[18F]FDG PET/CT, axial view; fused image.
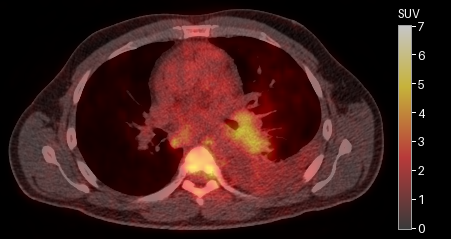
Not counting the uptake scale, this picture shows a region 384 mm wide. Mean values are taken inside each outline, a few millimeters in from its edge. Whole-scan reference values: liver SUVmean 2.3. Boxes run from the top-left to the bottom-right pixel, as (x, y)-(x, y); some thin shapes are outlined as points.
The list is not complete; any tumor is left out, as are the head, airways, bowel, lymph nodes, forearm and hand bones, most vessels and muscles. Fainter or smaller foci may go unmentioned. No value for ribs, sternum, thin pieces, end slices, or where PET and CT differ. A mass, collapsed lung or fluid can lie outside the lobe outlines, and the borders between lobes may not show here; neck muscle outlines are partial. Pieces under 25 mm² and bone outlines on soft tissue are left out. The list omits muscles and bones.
The slice passes through the chest.
Structures:
Left lower lobe: (268, 123)-(304, 146) and (288, 103)-(319, 117)
Right lower lobe: (77, 134)-(181, 194); SUVmean 0.6, well below the liver
Right middle lobe: (76, 83)-(149, 137); SUVmean 0.6, well below the liver
Left upper lobe: (211, 37)-(319, 134); SUVmean 1.1, below the liver
Right upper lobe: (86, 41)-(172, 87); SUVmean 0.5, well below the liver
Left atrium: (188, 112)-(199, 123)
Right atrium: (154, 72)-(161, 88)
Aorta: (165, 61)-(195, 91) and (210, 131)-(236, 157); SUVmean 2.0, similar to the liver
Main pulmonary artery: (197, 51)-(222, 82); SUVmean 1.8, below the liver
Focal uptake in the chest, left of the midline, next to the aorta, at (226, 112)-(269, 154): peak SUV 5.0 in this picture. There is a focus of increased uptake in the chest, right of the midline, next to the right lower lobe (peak SUV 4.4 in this picture), at (171, 140)-(178, 146). A focus of increased uptake lies in the chest, near the midline, next to the spine and the aorta, at (202, 140)-(206, 150); peak SUV 3.8 in this picture. At the edge of a vertebra, degenerative change or muscle can take up FDG; infection, inflammation or a tumor can look the same.